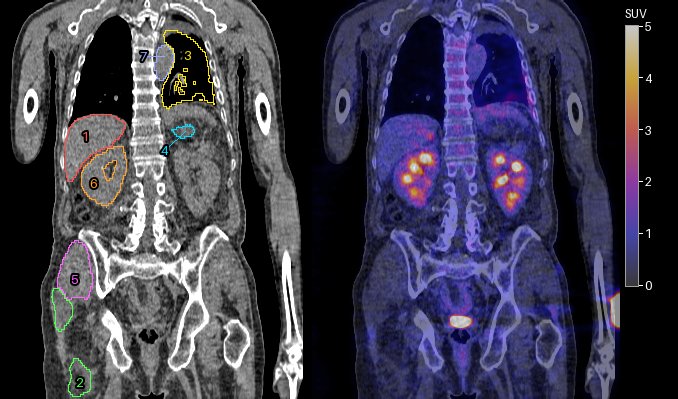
[18F]FDG PET/CT, coronal view; CT on the left, PET fused with CT on the right.
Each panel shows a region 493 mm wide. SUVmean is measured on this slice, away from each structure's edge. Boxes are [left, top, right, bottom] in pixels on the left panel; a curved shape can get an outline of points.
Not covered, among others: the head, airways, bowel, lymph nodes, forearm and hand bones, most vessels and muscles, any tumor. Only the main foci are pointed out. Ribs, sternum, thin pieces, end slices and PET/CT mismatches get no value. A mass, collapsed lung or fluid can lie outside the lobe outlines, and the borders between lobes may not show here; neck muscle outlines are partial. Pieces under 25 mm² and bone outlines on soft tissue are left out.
The plane lies in the back part of the trunk.
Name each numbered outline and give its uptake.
1: liver, SUVmean 1.0
2: right gluteus maximus, SUVmean 0.4
3: left lower lobe, SUVmean 0.7
4: stomach
5: right gluteus medius, SUVmean 0.4
6: right kidney, SUVmean 2.6
7: aorta, SUVmean 1.1
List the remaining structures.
Left kidney: [173, 150, 219, 214]; SUVmean 2.4
Right lower lobe: [70, 43, 131, 125]; SUVmean 0.2
Left upper lobe: outline 173,13 183,15 194,24 203,43 204,50 186,33 182,33 177,29 166,29 168,19; SUVmean 0.7
Right upper lobe: [84, 17, 130, 63]; SUVmean 0.2
Pancreas: [201, 146, 212, 156]; SUVmean 1.0
Spleen: [165, 105, 216, 125]; SUVmean 1.4
Left deep back muscles: [151, 0, 166, 10]; SUVmean 0.5
Right deep back muscles: [128, 0, 143, 14]; SUVmean 0.6
Left gluteus medius: [207, 240, 247, 316]; SUVmean 0.5
Left gluteus minimus: outline 203,273 206,273 205,284 207,295 213,302 219,305 222,311 221,314 216,310 208,308 206,304 205,294 202,289
Left iliopsoas: [188, 247, 197, 256]
Left psoas: [167, 172, 172, 192]
Left hip bone: outline 208,225 216,225 228,239 220,237 201,266 200,297 208,313 208,321 193,337 194,349 189,361 179,370 173,370 168,366 168,358 173,353 182,313 189,299 187,288 182,282 182,270 184,269 185,260 195,262 198,258 199,238; SUVmean 0.7
Right ilium: [79, 229, 111, 299]; SUVmean 0.7
Right hip bone: [101, 309, 131, 372]; SUVmean 0.7
Sacrum: [107, 251, 184, 286]; SUVmean 0.8
Left femur: [223, 318, 249, 368]; SUVmean 0.4
Left humerus: [255, 92, 269, 136]; SUVmean 0.2
Right humerus: [23, 88, 37, 123]; SUVmean 0.3
Left scapula: outline 194,0 202,0 204,6 212,9 216,21 224,22 225,29 220,33 217,33 212,13 209,10 202,8 202,6; SUVmean 0.5
Right scapula: outline 101,0 106,1 104,5 100,6 100,10 84,12 78,22 75,35 71,35 68,31 70,22 78,21 78,15 87,6 98,4; SUVmean 0.4
Vertebrae (parts of 16 levels): [144, 0, 149, 6] and [160, 4, 167, 10] and [137, 9, 157, 18] and [133, 17, 143, 25] and [150, 19, 156, 35] and [133, 34, 153, 48] and [133, 51, 153, 63] and [131, 66, 155, 76] and [133, 77, 156, 89] and [132, 92, 158, 106] and [132, 107, 159, 121] and [131, 122, 161, 139] and [131, 140, 164, 160] and [135, 161, 163, 179] and [131, 182, 142, 196] and [156, 182, 164, 194] and [120, 199, 144, 226] and [154, 199, 172, 224] and [129, 214, 143, 239] and [152, 217, 169, 239] and [112, 234, 137, 250] and [154, 234, 179, 254]; SUVmean 1.2
Right ribs: [121, 15, 130, 21] and [131, 28, 135, 38] and [85, 34, 92, 46] and [79, 54, 84, 66] and [74, 71, 79, 83] and [71, 88, 75, 100] and [68, 105, 72, 117] and [62, 127, 66, 139] and [60, 157, 63, 168] and [63, 184, 67, 190]
Left ribs: outline 172,4 179,4 180,6 184,6 189,9 196,17 199,25 185,12 182,12 177,8 171,8 and [157, 15, 164, 29] and [154, 32, 158, 40] and [204, 41, 210, 53] and [209, 60, 214, 70] and [213, 77, 219, 87] and [217, 90, 222, 104] and [221, 109, 225, 123] and [227, 133, 231, 145] and [232, 159, 234, 169]
Increased uptake in or close to the left kidney lies at [184, 155, 191, 162], [185, 174, 195, 184] and [199, 163, 209, 171]; highest among them: peak above SUV 5, the top of the scale. On PET there is increased uptake at [91, 174, 98, 183], [98, 161, 106, 171] and [107, 154, 119, 162], in or next to the right kidney (highest among them: peak above SUV 5, the top of the scale).
There is a focus of increased uptake in or next to an elbow, forearm or hand (peak above SUV 5, the top of the scale), at [298, 294, 307, 327].
There is increased uptake at [138, 317, 158, 327] (peak above SUV 5, the top of the scale).